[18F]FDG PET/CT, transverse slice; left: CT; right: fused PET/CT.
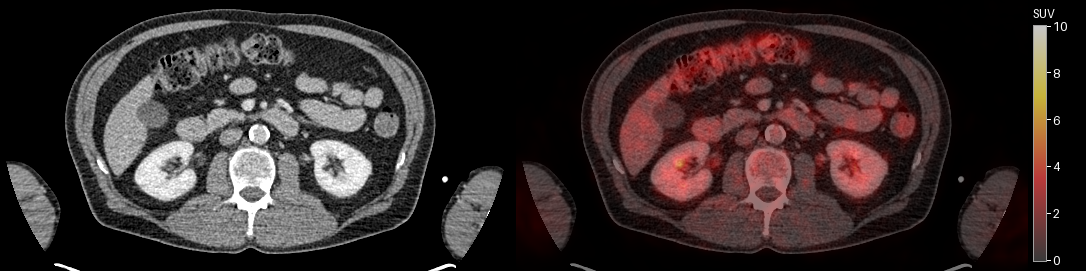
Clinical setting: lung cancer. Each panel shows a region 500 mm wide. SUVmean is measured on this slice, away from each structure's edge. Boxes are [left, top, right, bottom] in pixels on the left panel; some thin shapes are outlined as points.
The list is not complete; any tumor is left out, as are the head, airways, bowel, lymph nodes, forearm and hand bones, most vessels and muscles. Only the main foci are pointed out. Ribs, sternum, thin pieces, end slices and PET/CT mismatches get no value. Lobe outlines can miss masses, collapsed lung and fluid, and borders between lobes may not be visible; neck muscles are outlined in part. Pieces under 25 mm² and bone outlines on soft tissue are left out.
The slice passes through the abdomen.
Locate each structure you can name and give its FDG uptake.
[{"structure": "gallbladder", "location": "[137, 100, 166, 126]", "uptake": "mean SUV 1.1, below the liver"}, {"structure": "left kidney", "location": "[311, 140, 371, 196]", "uptake": "mean SUV 2.4, above the liver"}, {"structure": "right kidney", "location": "[135, 141, 196, 200]", "uptake": "mean SUV 2.6, above the liver"}, {"structure": "liver", "location": "[103, 76, 153, 174]", "uptake": "mean SUV 2.0"}, {"structure": "pancreas", "location": "[208, 109, 243, 126]", "uptake": "mean SUV 1.4, below the liver"}, {"structure": "aorta", "location": "[249, 124, 268, 143]", "uptake": "mean SUV 1.7, similar to the liver"}, {"structure": "IVC", "location": "[220, 129, 242, 145]", "uptake": "mean SUV 1.4, below the liver"}, {"structure": "left paraspinal muscles", "location": "[257, 206, 331, 245]", "uptake": "mean SUV 0.6"}, {"structure": "right paraspinal muscles", "location": "[172, 209, 245, 243]", "uptake": "mean SUV 0.8"}, {"structure": "left psoas muscle", "location": "[278, 155, 297, 196]", "uptake": "mean SUV 1.0"}, {"structure": "right psoas muscle", "location": "[208, 155, 227, 196]", "uptake": "mean SUV 1.3"}, {"structure": "vertebra", "location": "[229, 147, 274, 234]", "uptake": "mean SUV 2.0"}, {"structure": "right rib", "location": "[98, 161, 106, 172]"}, {"structure": "left rib", "location": "[397, 153, 404, 166]"}]
Increased uptake in or close to the right kidney lies at [159, 159, 168, 168]; SUV up to 5.5 here.